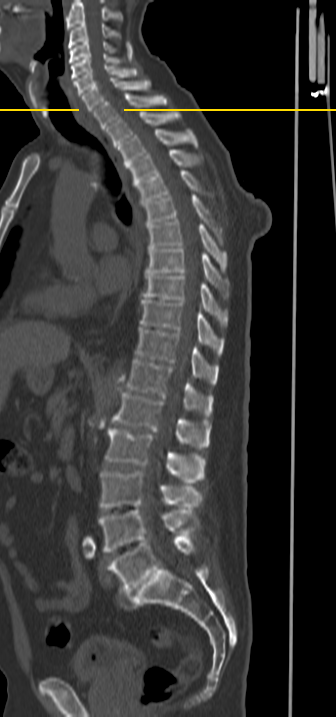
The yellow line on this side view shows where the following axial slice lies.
The line crosses the T1 vertebral body.
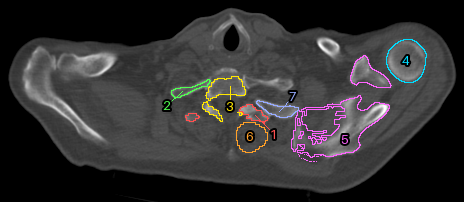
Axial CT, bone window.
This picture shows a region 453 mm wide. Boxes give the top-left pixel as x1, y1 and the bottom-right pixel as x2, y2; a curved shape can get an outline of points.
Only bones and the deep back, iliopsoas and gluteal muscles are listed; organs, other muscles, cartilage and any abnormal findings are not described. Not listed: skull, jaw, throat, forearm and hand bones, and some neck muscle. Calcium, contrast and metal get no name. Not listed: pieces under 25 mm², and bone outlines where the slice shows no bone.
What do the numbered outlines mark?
1: T2 vertebra
2: right 1st rib
3: T1 vertebra
4: left humerus
5: left scapula
6: left deep back muscles
7: left 2nd rib
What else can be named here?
Part of C7: x1=214 y1=67 x2=238 y2=74
Left 1st rib: x1=244 y1=76 x2=292 y2=91
Left clavicle: x1=317 y1=36 x2=339 y2=59
Right clavicle: x1=56 y1=51 x2=116 y2=78
Right scapula: outline 39,47 55,59 56,69 50,74 54,92 108,143 85,137 69,120 27,93 24,69
Right deep back muscles: x1=189 y1=116 x2=221 y2=148